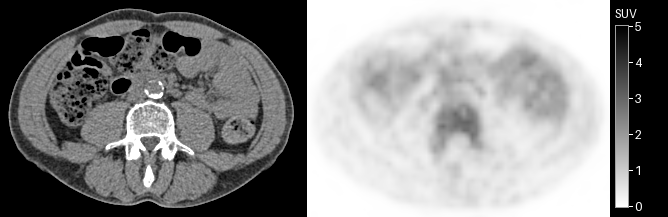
PET/CT with FDG, axial slice; CT on the left, PET in inverted gray scale on the right.
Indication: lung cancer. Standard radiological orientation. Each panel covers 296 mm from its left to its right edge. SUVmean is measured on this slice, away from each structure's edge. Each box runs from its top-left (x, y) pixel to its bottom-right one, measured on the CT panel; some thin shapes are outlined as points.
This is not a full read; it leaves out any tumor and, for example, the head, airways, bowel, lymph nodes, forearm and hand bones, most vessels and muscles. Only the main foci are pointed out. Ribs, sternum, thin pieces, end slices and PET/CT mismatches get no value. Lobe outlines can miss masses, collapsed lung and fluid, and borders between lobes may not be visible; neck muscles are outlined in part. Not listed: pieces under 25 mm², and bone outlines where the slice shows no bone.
Abdominal level.
Aorta at (145, 79) to (163, 95). IVC: (129, 89) to (143, 98). Left paraspinal muscles (156, 158) to (212, 200): mean SUV 0.5. Right paraspinal muscles (87, 155) to (141, 199): mean SUV 0.5. Left psoas muscle (176, 103) to (212, 149): mean SUV 0.5. Right psoas muscle, (82, 101) to (124, 143), mean SUV 0.6. Vertebrae (parts of two levels) (105, 101) to (192, 158) and (133, 150) to (138, 157) and (162, 150) to (166, 157) and (144, 167) to (154, 185): mean SUV 2.4.